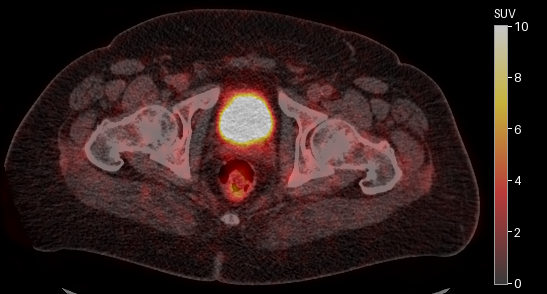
18F-FDG PET/CT, transverse slice; PET fused with CT.
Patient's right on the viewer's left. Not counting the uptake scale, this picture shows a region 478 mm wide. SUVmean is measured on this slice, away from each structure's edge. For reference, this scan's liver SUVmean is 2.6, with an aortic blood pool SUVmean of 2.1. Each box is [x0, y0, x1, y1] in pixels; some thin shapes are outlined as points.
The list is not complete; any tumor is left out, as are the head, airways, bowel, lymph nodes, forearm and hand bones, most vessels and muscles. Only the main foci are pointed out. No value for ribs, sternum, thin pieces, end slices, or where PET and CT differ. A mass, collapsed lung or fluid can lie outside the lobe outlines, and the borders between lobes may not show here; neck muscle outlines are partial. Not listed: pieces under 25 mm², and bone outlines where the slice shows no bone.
Pelvic level.
Structures:
Urinary bladder: [215, 87, 276, 137]; peak above SUV 10, the top of the scale
Left femoral artery: [321, 84, 333, 96]
Right femoral artery: [164, 75, 173, 83]
Left femoral vein: [308, 84, 322, 100]
Right femoral vein: [172, 75, 188, 89]
Left gluteus maximus: [260, 190, 411, 248]; SUVmean 0.8
Right gluteus maximus: [71, 167, 200, 236]; SUVmean 0.8
Left iliopsoas: [334, 92, 374, 134]; SUVmean 0.8
Right iliopsoas: [124, 77, 157, 103]; SUVmean 0.9
Left acetabulum, superior pubic ramus and ischium: outline 278,90 327,117 308,130 305,146 333,166 333,173 299,186 288,186 294,168 298,126 278,105; SUVmean 1.4
Right acetabulum, superior pubic ramus and ischium: outline 214,87 220,87 216,103 210,108 198,109 191,118 190,179 181,179 152,159 151,152 183,134 180,115 174,113 172,107; SUVmean 1.4
Coccyx or lowest sacrum: [221, 214, 237, 223]
Left femur: [310, 118, 401, 193]; SUVmean 1.0
Right femur: [84, 104, 177, 171]; SUVmean 0.8
Further areas of uptake in the abdomen or pelvis: [229, 183, 243, 197] and [242, 175, 247, 184]; brightest of these: peak SUV 5.8 in this picture.